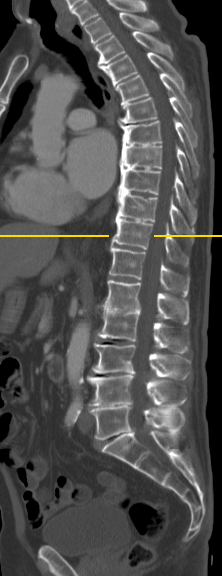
The yellow line on this side view shows where the following axial slice lies.
Level: T11.
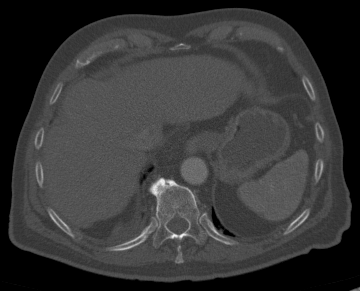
Transverse CT slice, bone window.
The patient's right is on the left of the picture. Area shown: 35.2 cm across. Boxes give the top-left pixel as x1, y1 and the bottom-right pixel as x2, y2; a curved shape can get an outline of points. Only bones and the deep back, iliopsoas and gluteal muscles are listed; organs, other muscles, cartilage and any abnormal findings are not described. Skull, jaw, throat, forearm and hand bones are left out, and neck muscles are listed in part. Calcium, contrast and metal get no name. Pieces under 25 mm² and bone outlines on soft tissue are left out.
On this slice:
- Part of T10: x1=175 y1=245 x2=183 y2=263
- T11 vertebra: x1=150 y1=178 x2=206 y2=247
- Left 7th rib: x1=303 y1=76 x2=314 y2=100
- Left 8th rib: x1=315 y1=122 x2=323 y2=141
- Left 9th rib: x1=315 y1=159 x2=322 y2=181
- Left 10th rib: x1=284 y1=208 x2=308 y2=234
- Left 11th rib: outline 203,214 219,234 237,243 224,243 208,234 200,222
- Right 6th rib: x1=76 y1=59 x2=86 y2=66
- Right 7th rib: x1=50 y1=84 x2=61 y2=103
- Right 8th rib: x1=35 y1=128 x2=43 y2=147
- Right 9th rib: x1=36 y1=162 x2=43 y2=186
- Right 10th rib: x1=49 y1=208 x2=72 y2=237
- Right 11th rib: outline 153,219 155,222 154,230 140,243 126,249 107,249 115,245 125,244 136,238
- Left deep back muscles: x1=186 y1=242 x2=243 y2=261
- Right deep back muscles: x1=118 y1=245 x2=174 y2=261